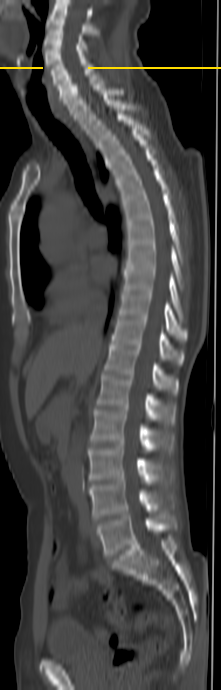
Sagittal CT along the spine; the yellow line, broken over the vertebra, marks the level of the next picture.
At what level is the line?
The slice is at C5.
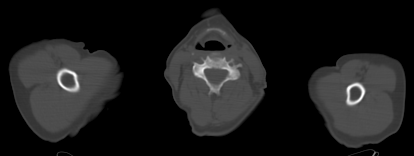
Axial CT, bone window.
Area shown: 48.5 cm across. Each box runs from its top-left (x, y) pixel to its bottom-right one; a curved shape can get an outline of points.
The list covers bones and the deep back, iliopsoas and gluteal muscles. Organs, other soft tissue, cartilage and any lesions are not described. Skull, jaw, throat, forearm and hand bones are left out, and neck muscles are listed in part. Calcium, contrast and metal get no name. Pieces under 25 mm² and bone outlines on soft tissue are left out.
Labeled structures:
- C5 vertebra: (193, 57) to (240, 94)
- Left humerus: (346, 82) to (365, 106)
- Right humerus: (56, 68) to (79, 92)